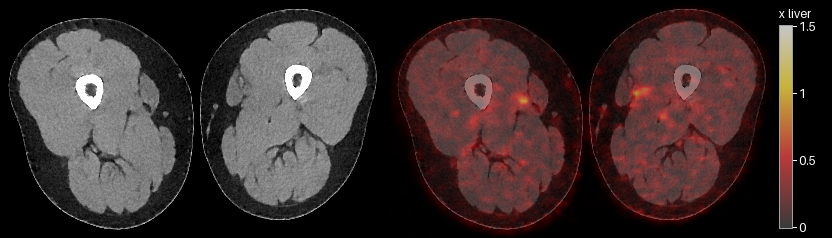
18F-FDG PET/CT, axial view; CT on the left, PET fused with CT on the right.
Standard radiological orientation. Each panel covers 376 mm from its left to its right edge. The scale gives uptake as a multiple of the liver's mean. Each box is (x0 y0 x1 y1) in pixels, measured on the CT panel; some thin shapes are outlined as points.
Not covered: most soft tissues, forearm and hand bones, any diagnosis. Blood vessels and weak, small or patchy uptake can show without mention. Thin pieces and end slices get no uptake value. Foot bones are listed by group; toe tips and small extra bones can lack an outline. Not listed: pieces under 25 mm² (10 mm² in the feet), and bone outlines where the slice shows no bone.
The slice passes through the thighs.
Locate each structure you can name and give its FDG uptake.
Outlined structures:
Left femur: (286 63 312 97); mean uptake 0.1 times the liver's
Right femur: (75 72 103 108); mean uptake 0.2 times the liver's